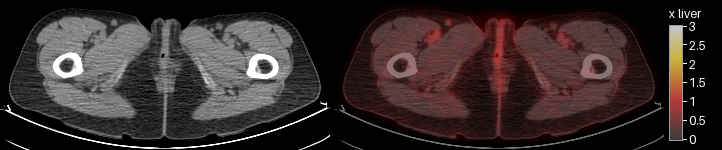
18F-FDG PET/CT, transverse slice; CT on the left, PET fused with CT on the right.
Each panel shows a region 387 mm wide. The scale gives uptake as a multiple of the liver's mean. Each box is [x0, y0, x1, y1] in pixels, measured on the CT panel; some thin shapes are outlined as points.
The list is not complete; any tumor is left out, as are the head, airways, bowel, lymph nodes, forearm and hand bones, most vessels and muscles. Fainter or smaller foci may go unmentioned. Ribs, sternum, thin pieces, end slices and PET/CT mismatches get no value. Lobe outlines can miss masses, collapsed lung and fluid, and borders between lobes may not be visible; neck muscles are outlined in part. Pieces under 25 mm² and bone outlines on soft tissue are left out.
Upper thighs.
Structures:
- Left gluteus maximus: [195, 84, 278, 119]; mean uptake 0.3 times the liver's
- Right gluteus maximus: [47, 82, 132, 116]; mean uptake 0.3 times the liver's
- Left inferior pubic (ischiopubic) ramus and ischium: [203, 74, 211, 84]
- Left femur: [246, 54, 278, 78]; mean uptake 0.2 times the liver's
- Right femur: [53, 52, 83, 77]; mean uptake 0.3 times the liver's